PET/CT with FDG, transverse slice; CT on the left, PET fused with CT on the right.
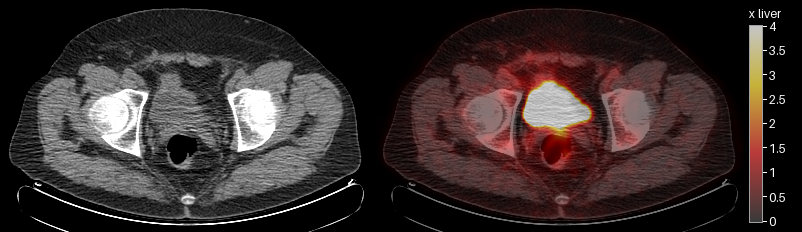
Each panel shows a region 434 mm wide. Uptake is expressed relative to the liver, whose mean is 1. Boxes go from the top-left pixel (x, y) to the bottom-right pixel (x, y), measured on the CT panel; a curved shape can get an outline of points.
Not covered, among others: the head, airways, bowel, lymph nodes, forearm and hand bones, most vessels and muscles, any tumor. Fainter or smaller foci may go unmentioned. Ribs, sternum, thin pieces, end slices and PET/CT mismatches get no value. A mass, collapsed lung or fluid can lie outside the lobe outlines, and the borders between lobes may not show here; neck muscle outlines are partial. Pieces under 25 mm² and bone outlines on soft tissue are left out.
The slice passes through the pelvis.
Urinary bladder, (149, 74) to (197, 122), peak over 4 x liver, where the scale ends. Left external iliac or femoral artery at (234, 69) to (244, 78). Right external iliac or femoral artery at (124, 69) to (134, 77). Left external iliac or femoral vein: (226, 78) to (235, 90). The right external iliac or femoral vein is at (134, 76) to (144, 85). Left gluteus maximus (215, 145) to (322, 200): mean uptake 0.3 times the liver's. Right gluteus maximus, (47, 148) to (163, 200), mean uptake 0.3 times the liver's. Left gluteus medius (292, 89) to (337, 145): mean uptake 0.3 times the liver's. Right gluteus medius, (38, 98) to (73, 148), mean uptake 0.4 times the liver's. Left gluteus minimus, (276, 86) to (303, 138), mean uptake 0.3 times the liver's. Right gluteus minimus: outline (72, 112) (77, 114) (84, 126) (97, 138) (97, 141) (85, 138) (73, 128) (69, 120) (69, 115). Left iliopsoas, (239, 63) to (287, 88), mean uptake 0.3 times the liver's. Right iliopsoas, (86, 67) to (131, 89), mean uptake 0.4 times the liver's. The left ilium and acetabulum are at (228, 89) to (274, 150), mean uptake 0.6 times the liver's. Right hip bone around the acetabulum, (103, 89) to (146, 156), mean uptake 0.7 times the liver's. The coccyx or lowest sacrum is at (181, 195) to (194, 203). Left femur at (252, 102) to (273, 124). Right femur (89, 95) to (128, 133): mean uptake 0.3 times the liver's.
On PET there is increased uptake at (148, 80) to (217, 136), in or next to the urinary bladder (peak over 4 x liver, where the scale ends).